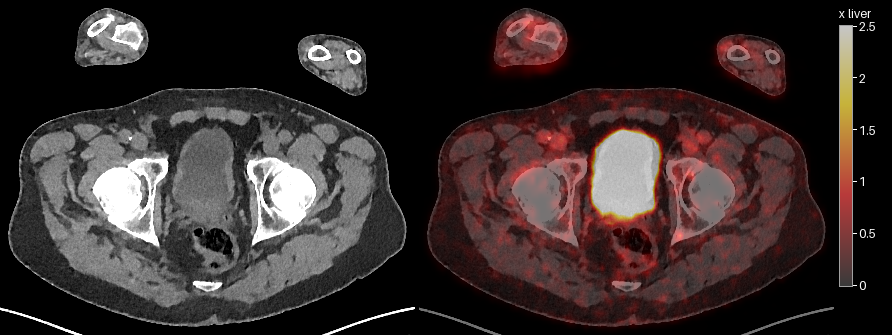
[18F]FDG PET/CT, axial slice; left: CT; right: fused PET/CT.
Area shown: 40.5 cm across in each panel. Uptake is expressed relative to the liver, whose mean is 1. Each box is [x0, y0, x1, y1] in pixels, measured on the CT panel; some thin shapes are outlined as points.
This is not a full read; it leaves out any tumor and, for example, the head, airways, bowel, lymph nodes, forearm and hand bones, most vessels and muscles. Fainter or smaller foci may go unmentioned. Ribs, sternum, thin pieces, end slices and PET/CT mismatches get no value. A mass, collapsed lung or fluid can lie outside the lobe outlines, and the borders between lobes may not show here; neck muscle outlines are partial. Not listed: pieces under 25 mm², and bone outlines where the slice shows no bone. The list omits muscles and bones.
Pelvic level.
| Structure | Location | Uptake |
|---|---|---|
| urinary bladder | [173, 128, 233, 210] | peak above 2.5 times the liver's mean, the top of the scale |
| left external iliac or femoral artery | [278, 130, 291, 143] | - |
| right femoral artery | [120, 130, 131, 142] | - |
| left external iliac or femoral vein | [263, 136, 279, 154] | mean uptake 0.8 times the liver's |
| right external iliac or femoral vein | [132, 133, 148, 149] | - |